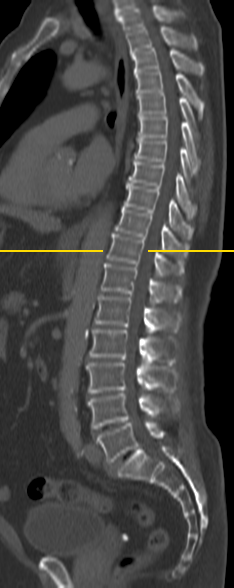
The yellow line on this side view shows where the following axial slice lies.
The line runs through the body of T11.
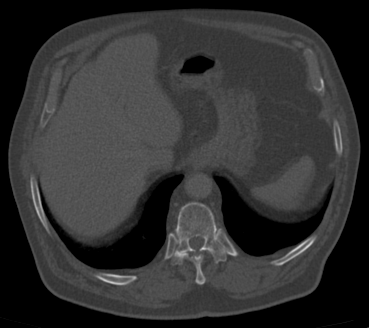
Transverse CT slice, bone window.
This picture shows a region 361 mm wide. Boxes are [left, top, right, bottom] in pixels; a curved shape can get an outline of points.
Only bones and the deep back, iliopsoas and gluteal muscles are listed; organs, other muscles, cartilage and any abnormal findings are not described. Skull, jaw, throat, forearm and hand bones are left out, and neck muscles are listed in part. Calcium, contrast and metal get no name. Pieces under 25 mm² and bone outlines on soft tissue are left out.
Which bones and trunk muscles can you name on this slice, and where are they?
Part of T10: [191, 256, 205, 283]. T11 vertebra: [171, 202, 226, 265]. Left 8th rib: [314, 81, 323, 91]. The left 9th rib is at [334, 119, 342, 154]. Left 10th rib at outline 314,235 316,235 316,238 311,242 311,245 299,254 294,255 280,265 272,263 272,261 283,258 295,247 299,246 301,242. Left 11th rib: [218, 230, 237, 255]. Right 8th rib at [41, 105, 52, 126]. Right 9th rib at outline 30,175 34,175 36,179 40,206 48,231 35,209 32,190 30,189. Right 10th rib: [94, 273, 136, 285]. The right 11th rib is at [165, 234, 176, 258]. Left deep back muscles at [204, 259, 262, 291]. Right deep back muscles at [135, 264, 193, 302].